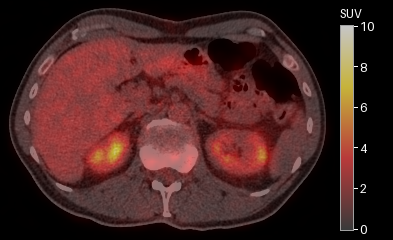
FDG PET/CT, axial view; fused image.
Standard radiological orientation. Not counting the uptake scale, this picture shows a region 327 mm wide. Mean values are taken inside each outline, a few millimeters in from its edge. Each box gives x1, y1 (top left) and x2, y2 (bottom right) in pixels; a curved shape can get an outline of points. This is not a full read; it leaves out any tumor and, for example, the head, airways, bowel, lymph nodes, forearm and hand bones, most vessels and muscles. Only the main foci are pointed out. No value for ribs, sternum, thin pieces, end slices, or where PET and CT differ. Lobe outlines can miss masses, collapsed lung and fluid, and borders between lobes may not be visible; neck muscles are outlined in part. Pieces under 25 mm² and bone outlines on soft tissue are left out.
Abdominal level.
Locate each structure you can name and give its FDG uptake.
[{"structure": "left adrenal", "location": "x1=198 y1=114 x2=213 y2=123"}, {"structure": "right adrenal", "location": "x1=128 y1=113 x2=139 y2=120"}, {"structure": "left kidney", "location": "x1=205 y1=130 x2=265 y2=173", "uptake": "mean SUV 3.2"}, {"structure": "right kidney", "location": "x1=86 y1=133 x2=128 y2=172", "uptake": "mean SUV 4.9"}, {"structure": "liver", "location": "x1=31 y1=31 x2=190 y2=183", "uptake": "mean SUV 2.4"}, {"structure": "pancreas", "location": "outline 178,74 216,94 214,115 201,109 180,87 168,84 169,77", "uptake": "mean SUV 1.8"}, {"structure": "spleen", "location": "x1=269 y1=113 x2=302 y2=176"}, {"structure": "stomach with its contents", "location": "x1=174 y1=45 x2=222 y2=89", "uptake": "mean SUV 2.4"}, {"structure": "aorta", "location": "x1=168 y1=102 x2=190 y2=121", "uptake": "mean SUV 2.0"}, {"structure": "IVC", "location": "x1=134 y1=102 x2=154 y2=113"}, {"structure": "portal or splenic vein", "location": "x1=121 y1=87 x2=150 y2=98"}, {"structure": "left paraspinal muscles", "location": "x1=172 y1=187 x2=251 y2=220", "uptake": "mean SUV 0.7"}, {"structure": "right paraspinal muscles", "location": "x1=83 y1=187 x2=159 y2=215", "uptake": "mean SUV 0.8"}, {"structure": "left psoas muscle", "location": "x1=197 y1=159 x2=205 y2=173"}, {"structure": "right psoas muscle", "location": "x1=131 y1=157 x2=139 y2=172"}, {"structure": "vertebrae (parts of two levels)", "location": "x1=148 y1=119 x2=176 y2=127 and x1=140 y1=147 x2=197 y2=172 and outline 154,181 159,182 166,188 172,184 179,184 179,189 172,190 168,196 167,207 170,215 163,213 165,210 163,196 159,189 152,187", "uptake": "mean SUV 2.5"}, {"structure": "right ribs", "location": "x1=38 y1=56 x2=53 y2=73 and x1=29 y1=84 x2=37 y2=96 and x1=24 y1=111 x2=30 y2=123 and x1=31 y1=147 x2=37 y2=161 and x1=57 y1=184 x2=70 y2=190"}, {"structure": "left ribs", "location": "x1=283 y1=56 x2=297 y2=69 and x1=303 y1=82 x2=310 y2=95 and x1=308 y1=117 x2=311 y2=132 and x1=292 y1=157 x2=301 y2=170 and x1=252 y1=190 x2=268 y2=195"}]
On PET there is increased uptake at x1=214 y1=143 x2=219 y2=153, x1=223 y1=156 x2=231 y2=163 and x1=256 y1=146 x2=267 y2=162, in or next to the left kidney (highest among them: SUV up to 5.7 here). Increased uptake in or close to the right kidney lies at x1=91 y1=136 x2=124 y2=164; SUV up to 7.8 here.